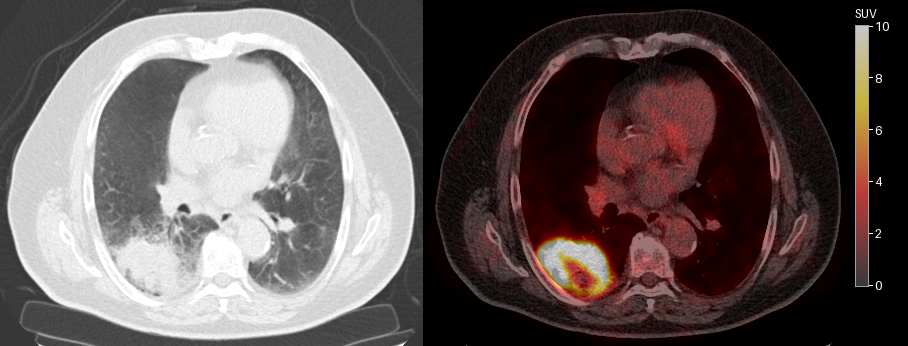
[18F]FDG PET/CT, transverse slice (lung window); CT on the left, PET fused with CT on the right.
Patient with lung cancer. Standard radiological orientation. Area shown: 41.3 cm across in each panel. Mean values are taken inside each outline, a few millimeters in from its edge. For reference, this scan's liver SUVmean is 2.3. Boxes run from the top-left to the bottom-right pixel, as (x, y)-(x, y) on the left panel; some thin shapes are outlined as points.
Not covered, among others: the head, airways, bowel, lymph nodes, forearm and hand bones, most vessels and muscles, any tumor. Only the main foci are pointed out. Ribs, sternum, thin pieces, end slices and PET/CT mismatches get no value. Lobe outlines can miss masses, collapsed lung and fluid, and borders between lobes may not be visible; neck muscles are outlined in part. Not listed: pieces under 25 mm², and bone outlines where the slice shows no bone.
The slice passes through the chest.
[{"structure": "left lower lobe", "location": "(248, 216)-(338, 295) and (253, 196)-(278, 220)", "uptake": "SUVmean 0.8, well below the liver"}, {"structure": "right lower lobe", "location": "(173, 214)-(218, 254) and outline (153, 205) (159, 205) (162, 212) (163, 219) (157, 222) (161, 223) (161, 231) (152, 233) (149, 230) (146, 233) (141, 226) (133, 227) (116, 233) (107, 244) (105, 234) (121, 227) (143, 208) and (166, 216)-(179, 237)", "uptake": "SUVmean 1.0, below the liver"}, {"structure": "right middle lobe", "location": "(117, 59)-(208, 206)", "uptake": "SUVmean 0.5, well below the liver"}, {"structure": "left upper lobe", "location": "(239, 50)-(344, 229)", "uptake": "SUVmean 0.7, well below the liver"}, {"structure": "right upper lobe", "location": "(94, 59)-(164, 235)", "uptake": "SUVmean 0.9, well below the liver"}, {"structure": "myocardium", "location": "(236, 79)-(292, 158)", "uptake": "SUVmean 2.1, similar to the liver"}, {"structure": "left atrium", "location": "(206, 167)-(256, 203)", "uptake": "SUVmean 1.6, below the liver"}, {"structure": "right atrium", "location": "(166, 112)-(195, 166)", "uptake": "SUVmean 1.7, below the liver"}, {"structure": "left ventricle", "location": "(254, 90)-(281, 140)", "uptake": "SUVmean 1.8, below the liver"}, {"structure": "right ventricle", "location": "(197, 79)-(253, 132)", "uptake": "SUVmean 1.5, below the liver"}, {"structure": "aorta", "location": "(193, 133)-(232, 164) and (237, 219)-(268, 258)", "uptake": "SUVmean 1.7, below the liver"}, {"structure": "pulmonary artery", "location": "(168, 191)-(193, 206) and (283, 222)-(292, 229)"}, {"structure": "left deep back muscles", "location": "(229, 298)-(268, 315)", "uptake": "SUVmean 0.8"}, {"structure": "right deep back muscles", "location": "(176, 296)-(218, 315)", "uptake": "SUVmean 0.7"}, {"structure": "left scapula", "location": "outline (374, 215) (379, 216) (374, 232) (364, 246) (357, 253) (353, 253) (366, 231) (368, 221)"}, {"structure": "right scapula", "location": "outline (60, 223) (73, 237) (75, 251) (83, 262) (88, 267) (98, 270) (100, 275) (94, 275) (82, 266) (71, 246) (61, 237)"}, {"structure": "sternum", "location": "(194, 42)-(226, 59)"}, {"structure": "vertebrae (parts of two levels)", "location": "(203, 237)-(241, 277) and (189, 285)-(248, 303) and (220, 299)-(225, 307)", "uptake": "SUVmean 1.7"}, {"structure": "right ribs", "location": "outline (119, 69) (124, 75) (102, 107) (90, 146) (89, 131) (96, 108) and (84, 174)-(93, 211) and outline (98, 243) (121, 277) (135, 291) (147, 298) (159, 300) (160, 303) (145, 303) (128, 295) (105, 267) and (191, 279)-(204, 292)"}, {"structure": "left ribs", "location": "outline (290, 50) (297, 54) (314, 75) (326, 95) (329, 106) (326, 105) (311, 78) (289, 55) and (343, 143)-(351, 182) and outline (346, 210) (349, 212) (348, 227) (341, 251) (332, 268) (342, 216) and (243, 274)-(247, 283)"}]
An area of increased uptake lies in the chest, right of the midline, next to a right rib and the right lower lobe, covering (108, 234)-(188, 298); peak above SUV 10, the top of the scale.